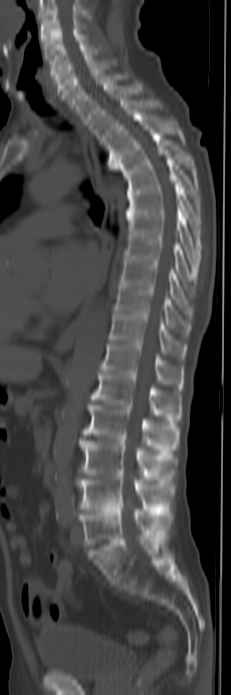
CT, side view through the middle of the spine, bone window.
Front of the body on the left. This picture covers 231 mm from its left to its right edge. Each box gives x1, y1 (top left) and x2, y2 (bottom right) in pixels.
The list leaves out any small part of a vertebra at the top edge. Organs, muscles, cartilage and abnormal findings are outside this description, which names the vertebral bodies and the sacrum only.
[{"structure": "C2", "location": "x1=40 y1=0 x2=56 y2=19 (cut by the top edge)"}, {"structure": "C3", "location": "x1=41 y1=19 x2=60 y2=36"}, {"structure": "C4", "location": "x1=44 y1=35 x2=62 y2=55"}, {"structure": "C5", "location": "x1=51 y1=55 x2=67 y2=71"}, {"structure": "C6", "location": "x1=56 y1=69 x2=75 y2=89"}, {"structure": "C7", "location": "x1=63 y1=85 x2=84 y2=104"}, {"structure": "T1", "location": "x1=77 y1=98 x2=99 y2=120"}, {"structure": "T2", "location": "x1=92 y1=114 x2=118 y2=136"}, {"structure": "T3", "location": "x1=107 y1=130 x2=133 y2=156"}, {"structure": "T4", "location": "x1=119 y1=148 x2=147 y2=171"}, {"structure": "T5", "location": "x1=128 y1=169 x2=158 y2=190"}, {"structure": "T6", "location": "x1=131 y1=190 x2=162 y2=214"}, {"structure": "T7", "location": "x1=130 y1=215 x2=163 y2=236"}, {"structure": "T8", "location": "x1=128 y1=235 x2=161 y2=259"}, {"structure": "T9", "location": "x1=122 y1=265 x2=156 y2=285"}, {"structure": "T10", "location": "x1=118 y1=289 x2=152 y2=314"}, {"structure": "T11", "location": "x1=111 y1=315 x2=146 y2=344"}, {"structure": "T12", "location": "x1=104 y1=345 x2=140 y2=371"}, {"structure": "L1", "location": "x1=98 y1=375 x2=134 y2=404"}, {"structure": "L2", "location": "x1=86 y1=405 x2=129 y2=439"}, {"structure": "L3", "location": "x1=82 y1=440 x2=123 y2=474"}, {"structure": "L4", "location": "x1=82 y1=480 x2=122 y2=511"}, {"structure": "L5", "location": "x1=83 y1=505 x2=121 y2=544"}, {"structure": "sacrum and coccyx", "location": "x1=89 y1=535 x2=204 y2=679"}]